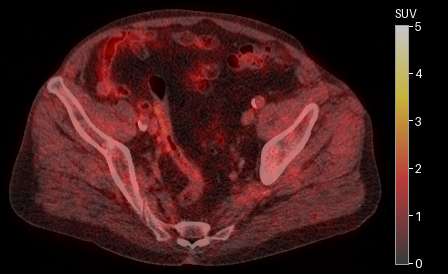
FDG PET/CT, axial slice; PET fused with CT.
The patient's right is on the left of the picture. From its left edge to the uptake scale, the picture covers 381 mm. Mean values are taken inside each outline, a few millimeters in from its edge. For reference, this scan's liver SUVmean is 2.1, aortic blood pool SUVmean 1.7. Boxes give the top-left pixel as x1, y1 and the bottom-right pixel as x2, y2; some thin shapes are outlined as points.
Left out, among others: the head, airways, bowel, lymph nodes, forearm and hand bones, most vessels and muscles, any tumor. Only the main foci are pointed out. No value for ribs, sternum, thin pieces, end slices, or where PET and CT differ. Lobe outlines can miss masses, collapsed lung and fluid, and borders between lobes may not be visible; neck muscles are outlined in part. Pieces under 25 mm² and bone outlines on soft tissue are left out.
Pelvis.
Left iliac artery: x1=251 y1=95 x2=264 y2=108. Right iliac artery: x1=139 y1=115 x2=147 y2=129. Left iliac vein: x1=242 y1=110 x2=255 y2=125. Right iliac vein: x1=148 y1=120 x2=158 y2=134. The left gluteus maximus is at x1=232 y1=183 x2=361 y2=246, SUVmean 0.7. The right gluteus maximus is at outline 42,170 76,181 133,215 147,229 148,242 139,245 110,229 46,208 40,200 37,180, SUVmean 0.7. Left gluteus medius x1=280 y1=116 x2=359 y2=194: SUVmean 1.0. Right gluteus medius, x1=34 y1=112 x2=111 y2=186, SUVmean 0.9. Left gluteus minimus, outline 331,109 341,113 341,120 312,157 296,171 288,172 296,156 313,137 323,113, SUVmean 1.0. Right gluteus minimus outline 52,98 61,104 71,125 98,150 102,162 80,148 52,119 48,108: SUVmean 0.9. The left iliopsoas is at x1=257 y1=84 x2=325 y2=137, SUVmean 1.1. Right iliopsoas x1=77 y1=92 x2=135 y2=139: SUVmean 1.1. Left ilium, x1=260 y1=103 x2=318 y2=185, SUVmean 1.3. Right ilium outline 55,76 61,76 92,123 127,147 142,200 138,211 115,183 103,153 75,128 65,104 58,95 49,91 49,80: SUVmean 1.2. Sacrum, x1=174 y1=221 x2=233 y2=248 and outline 145,204 151,214 161,221 162,228 170,237 168,239 157,239 156,233 146,225 143,211, SUVmean 0.8.